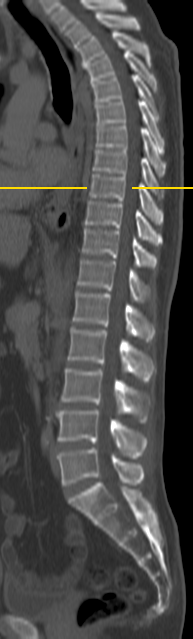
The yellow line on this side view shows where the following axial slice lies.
The line crosses the T9 vertebral body.
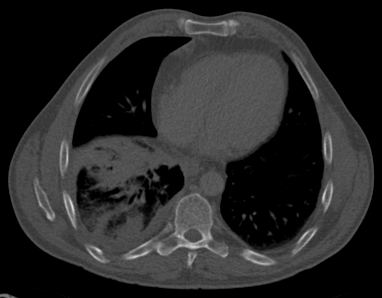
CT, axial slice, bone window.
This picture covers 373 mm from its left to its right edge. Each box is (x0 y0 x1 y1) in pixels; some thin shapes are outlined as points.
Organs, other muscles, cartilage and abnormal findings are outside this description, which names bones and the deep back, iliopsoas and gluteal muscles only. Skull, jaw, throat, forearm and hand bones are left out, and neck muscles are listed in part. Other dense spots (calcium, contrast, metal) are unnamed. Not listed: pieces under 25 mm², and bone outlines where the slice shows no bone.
On this slice:
Part of T8: (187 251 196 264)
T9 vertebra: (157 194 228 256)
Left 5th rib: (294 54 317 101)
Left 6th rib: (324 132 331 162)
Left 7th rib: (321 182 333 213)
Left 8th rib: (291 228 316 256)
Left 9th rib: (240 249 273 264)
Right 5th rib: outline 101,60 103,60 102,64 86,89 85,95 79,104 75,105 75,99 81,85 90,71
Right 6th rib: (60 142 68 176)
Right 7th rib: (64 192 76 228)
Right 8th rib: (87 246 109 262)
Right 9th rib: (124 238 161 258) and (163 224 171 233)
Sternum: (185 20 226 35)
Right scapula: (34 180 54 220)
Left deep back muscles: (197 251 245 275)
Right deep back muscles: (137 251 185 273)